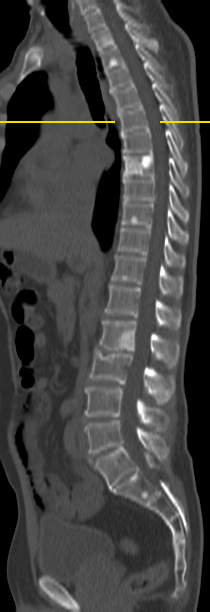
The yellow line on this side view shows where the following axial slice lies.
The line runs through the body of T6.
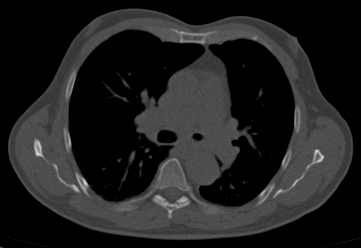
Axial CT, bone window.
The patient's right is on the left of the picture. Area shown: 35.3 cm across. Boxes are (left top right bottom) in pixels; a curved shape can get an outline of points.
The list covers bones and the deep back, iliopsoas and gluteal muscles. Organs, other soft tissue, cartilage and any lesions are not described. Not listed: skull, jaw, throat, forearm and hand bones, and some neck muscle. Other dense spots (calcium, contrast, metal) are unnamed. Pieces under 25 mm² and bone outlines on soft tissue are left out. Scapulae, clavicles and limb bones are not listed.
On this slice:
- T6 vertebra: (155 158 188 191) and (152 198 189 212)
- Part of T7: (176 196 188 203) and (155 195 163 200)
- Left 4th rib: (294 107 299 132)
- Left 5th rib: (282 151 290 169)
- Left 6th rib: (255 185 273 206)
- Left 7th rib: (188 188 221 213)
- Right 4th rib: (66 71 74 99)
- Right 5th rib: (65 128 70 152)
- Right 6th rib: (75 173 88 195)
- Right 7th rib: (120 185 155 210)
- Sternum: (177 31 207 42)
- Left deep back muscles: (175 208 208 224)
- Right deep back muscles: (135 205 165 223)